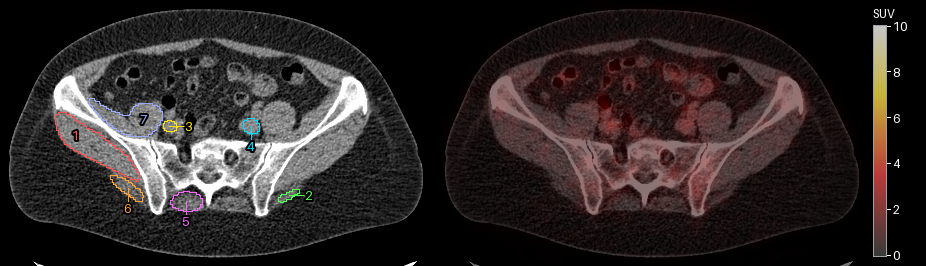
[18F]FDG PET/CT, axial slice; left: CT; right: fused PET/CT.
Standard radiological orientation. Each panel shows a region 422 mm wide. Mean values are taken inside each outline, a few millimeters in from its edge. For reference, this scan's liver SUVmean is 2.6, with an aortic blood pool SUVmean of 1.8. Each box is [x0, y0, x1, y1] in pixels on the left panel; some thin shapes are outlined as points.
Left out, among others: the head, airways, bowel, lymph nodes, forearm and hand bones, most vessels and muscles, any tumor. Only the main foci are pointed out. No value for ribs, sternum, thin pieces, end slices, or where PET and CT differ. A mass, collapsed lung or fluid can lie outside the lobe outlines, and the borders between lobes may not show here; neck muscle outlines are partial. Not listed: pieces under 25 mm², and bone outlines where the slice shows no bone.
Pelvis.
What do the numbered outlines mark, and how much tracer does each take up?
1: right gluteus medius, SUVmean 0.6
2: left gluteus maximus
3: right iliac vein
4: left iliac vein
5: right deep back muscles, SUVmean 0.5
6: right gluteus maximus, SUVmean 0.5
7: right iliopsoas, SUVmean 0.7
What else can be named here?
Left iliac artery: [252, 103, 260, 117]
Right iliac artery: [164, 109, 174, 119]
Left deep back muscles: [215, 192, 246, 213]; SUVmean 0.6
Left gluteus medius: outline 358,111 363,117 362,130 345,153 305,181 281,187 281,177 293,158 312,141 336,131; SUVmean 0.6
Right gluteus minimus: [75, 117, 88, 124]
Left iliopsoas: [260, 89, 337, 139]; SUVmean 0.7
Left ilium: outline 344,75 356,78 362,85 366,98 365,113 360,108 355,110 301,145 277,177 266,205 268,211 258,216 253,205 252,180 264,165 269,145 291,143 313,131 334,107; SUVmean 1.1
Right ilium: outline 72,74 80,93 101,120 120,134 143,138 150,145 152,141 157,168 165,180 166,197 160,213 150,210 143,177 132,155 120,141 91,120 65,108 56,108 53,96 56,85; SUVmean 0.9
Sacrum: [153, 138, 268, 205]; SUVmean 1.0